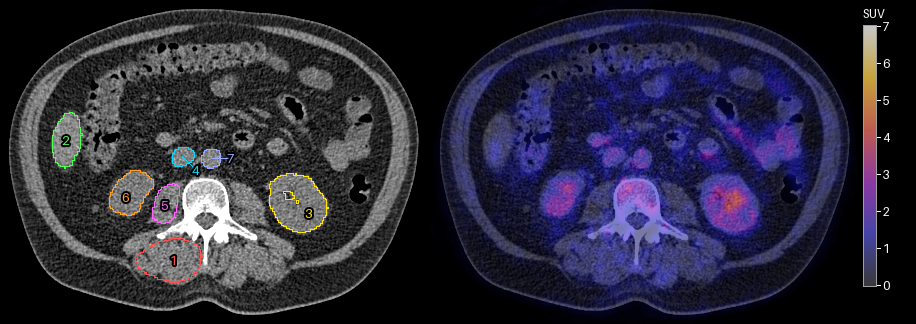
PET/CT with FDG, axial slice; left: CT; right: fused PET/CT.
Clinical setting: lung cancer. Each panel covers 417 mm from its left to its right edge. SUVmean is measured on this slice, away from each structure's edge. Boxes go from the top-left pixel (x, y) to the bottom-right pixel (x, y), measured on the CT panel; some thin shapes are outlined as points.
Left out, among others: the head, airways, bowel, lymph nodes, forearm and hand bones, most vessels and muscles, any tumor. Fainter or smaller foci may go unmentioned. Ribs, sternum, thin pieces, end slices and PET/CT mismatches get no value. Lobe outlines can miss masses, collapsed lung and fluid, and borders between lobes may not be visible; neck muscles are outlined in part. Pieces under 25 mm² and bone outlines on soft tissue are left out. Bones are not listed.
Abdomen.
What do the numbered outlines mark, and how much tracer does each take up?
1: right deep back muscles, SUVmean about 0.9
2: liver
3: left kidney, SUVmean about 2.3
4: inferior vena cava, SUVmean about 1.8
5: right psoas, SUVmean about 0.6
6: right kidney, SUVmean about 2.2
7: aorta, SUVmean about 1.7
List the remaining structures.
Left deep back muscles: (212, 240) to (280, 285); SUVmean about 0.8
Left psoas: (232, 183) to (263, 223); SUVmean about 0.7
On PET there is increased uptake at (303, 194) to (307, 203), in or next to the left kidney (peak SUV 4.3 in this picture).